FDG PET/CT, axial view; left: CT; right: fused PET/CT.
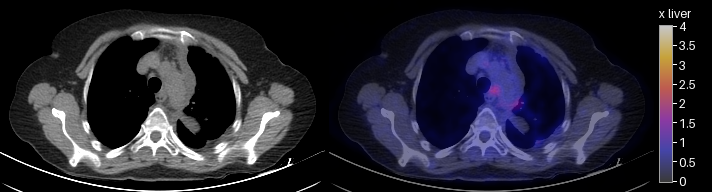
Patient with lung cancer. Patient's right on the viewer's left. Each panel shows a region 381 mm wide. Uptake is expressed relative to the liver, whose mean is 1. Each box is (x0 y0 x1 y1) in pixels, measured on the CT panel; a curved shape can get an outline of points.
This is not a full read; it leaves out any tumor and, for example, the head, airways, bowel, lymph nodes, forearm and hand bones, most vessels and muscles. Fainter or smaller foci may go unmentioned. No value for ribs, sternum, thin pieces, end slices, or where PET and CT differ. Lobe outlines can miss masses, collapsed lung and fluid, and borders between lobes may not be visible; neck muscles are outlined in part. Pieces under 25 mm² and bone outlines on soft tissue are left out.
Thoracic level.
On this slice:
- Lower lobe of the left lung: (178 126 205 147)
- Upper lobe of the left lung: (185 48 235 141) and (178 121 184 126); about 0.3 x liver
- Upper lobe of the right lung: (88 38 155 147); about 0.2 x liver
- Aorta: (163 68 186 106); about 0.7 x liver
- Left paraspinal muscles: (158 149 177 163)
- Right paraspinal muscles: (131 148 151 162); about 0.5 x liver
- Left scapula: outline 274,111 278,111 278,115 266,123 264,131 253,146 257,154 254,161 249,161 246,148 231,150 219,157 219,153 231,144 246,142 258,130 263,115
- Right scapula: outline 54,108 64,113 64,125 68,135 81,148 94,151 99,157 98,164 87,155 81,156 74,165 69,162 73,152 72,143 63,131 61,120 53,114
- Sternum: (150 29 183 41)
- Vertebrae (parts of two levels): (145 108 168 130) and outline 147,128 152,130 149,133 149,139 154,144 162,137 161,131 164,131 167,140 175,148 176,154 171,154 163,145 154,144 146,144 132,151 131,146 145,134 and (152 145 157 154)
- Right ribs: (84 65 91 101) and (84 122 89 132) and (134 126 143 139) and (93 141 100 149) and (107 145 127 157)
- Left ribs: (233 82 239 103) and (233 121 239 131) and outline 169,128 171,128 174,135 186,148 199,155 201,159 192,158 179,151 169,136 and (215 144 223 152)
Focal uptake in the chest, near the midline, next to the aorta, at (161 87 165 93): up to 1.8 x liver.